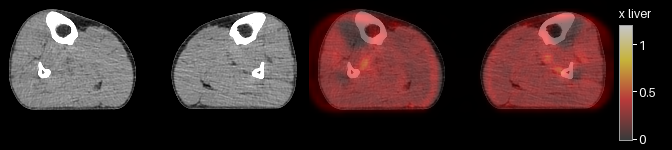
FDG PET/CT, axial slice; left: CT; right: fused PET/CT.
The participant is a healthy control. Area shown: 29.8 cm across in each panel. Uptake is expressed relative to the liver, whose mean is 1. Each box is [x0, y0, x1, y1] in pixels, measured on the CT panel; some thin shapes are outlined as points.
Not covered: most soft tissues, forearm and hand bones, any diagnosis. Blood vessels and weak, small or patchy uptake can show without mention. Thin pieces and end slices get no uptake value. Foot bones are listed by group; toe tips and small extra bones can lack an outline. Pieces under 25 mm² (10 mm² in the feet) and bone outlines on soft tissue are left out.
The slice passes through the lower legs.
Anatomy and uptake:
- Left fibula: [252, 62, 264, 78]
- Right fibula: [38, 63, 50, 78]
- Left tibia: [229, 12, 265, 44]; mean uptake 0.2 times the liver's
- Right tibia: [46, 11, 77, 45]; mean uptake 0.3 times the liver's